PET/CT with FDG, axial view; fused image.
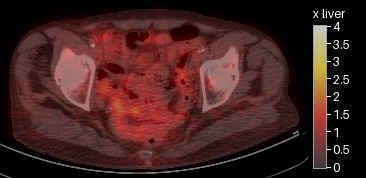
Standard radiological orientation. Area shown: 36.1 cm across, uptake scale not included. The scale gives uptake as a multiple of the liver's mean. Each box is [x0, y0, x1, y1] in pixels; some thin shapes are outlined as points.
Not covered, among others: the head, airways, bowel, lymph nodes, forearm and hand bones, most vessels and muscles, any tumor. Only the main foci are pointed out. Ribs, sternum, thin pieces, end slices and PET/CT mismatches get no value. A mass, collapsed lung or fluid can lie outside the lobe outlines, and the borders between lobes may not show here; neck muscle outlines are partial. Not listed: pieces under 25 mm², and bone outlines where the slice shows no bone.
Pelvic level.
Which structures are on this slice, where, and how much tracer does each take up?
Left external iliac or femoral artery at [197, 46, 204, 53]. The right external iliac or femoral artery is at [89, 40, 95, 47]. The left external iliac or femoral vein is at [192, 52, 199, 65]. The right external iliac or femoral vein is at [94, 46, 101, 56]. Left gluteus maximus, outline 262,104 273,106 276,116 272,121 233,132 190,153 177,156 168,153 171,147 188,140 214,122, mean uptake 0.3 times the liver's. The right gluteus maximus is at outline 27,101 56,111 90,129 116,144 122,154 111,156 41,133 33,126 26,112, mean uptake 0.4 times the liver's. The left gluteus medius is at [247, 54, 281, 105], mean uptake 0.4 times the liver's. Right gluteus medius [14, 52, 39, 99]: mean uptake 0.5 times the liver's. The left gluteus minimus is at [232, 49, 260, 100], mean uptake 0.4 times the liver's. Right gluteus minimus, [34, 46, 62, 97], mean uptake 0.4 times the liver's. Left iliopsoas [203, 33, 247, 58]: mean uptake 0.5 times the liver's. Right iliopsoas [54, 30, 91, 55]: mean uptake 0.6 times the liver's. Left ilium and acetabulum [200, 47, 238, 111]: mean uptake 0.6 times the liver's. The right ilium and acetabulum are at [56, 48, 94, 110], mean uptake 0.7 times the liver's. The coccyx or lowest sacrum is at [140, 150, 151, 156].